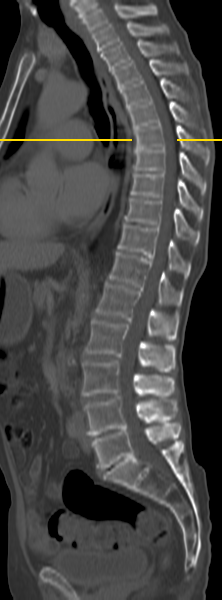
Sagittal CT along the spine; the yellow line, broken over the vertebra, marks the level of the next picture.
The line runs through the body of T7.
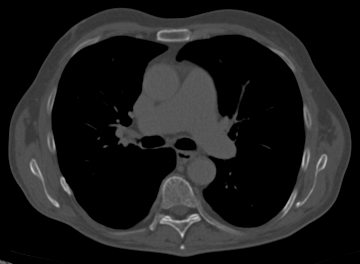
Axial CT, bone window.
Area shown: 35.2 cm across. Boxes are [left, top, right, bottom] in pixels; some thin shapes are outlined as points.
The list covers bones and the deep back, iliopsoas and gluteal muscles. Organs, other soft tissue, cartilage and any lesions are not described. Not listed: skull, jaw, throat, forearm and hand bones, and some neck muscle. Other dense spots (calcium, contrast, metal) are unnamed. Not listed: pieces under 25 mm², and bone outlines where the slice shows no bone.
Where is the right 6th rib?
At [48, 134, 54, 153].
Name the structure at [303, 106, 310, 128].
Left 5th rib.
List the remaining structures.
Right 7th rib: [60, 177, 70, 194]
Left 7th rib: [278, 191, 296, 219]
T7 vertebra: [161, 177, 196, 208] and [160, 215, 200, 236]
Left 8th rib: [196, 201, 232, 232]
Right 4th rib: [71, 38, 97, 56]
Left deep back muscles: [188, 224, 224, 243]
Right 5th rib: [48, 89, 56, 113]
Right deep back muscles: [149, 226, 177, 243]
Left 6th rib: [302, 149, 308, 170]
Left scapula: [296, 154, 327, 206]
Right scapula: [30, 159, 58, 206]
Left 4th rib: [274, 50, 294, 73]
Sternum: [157, 29, 189, 41]